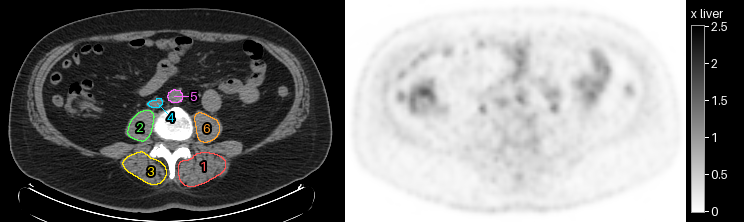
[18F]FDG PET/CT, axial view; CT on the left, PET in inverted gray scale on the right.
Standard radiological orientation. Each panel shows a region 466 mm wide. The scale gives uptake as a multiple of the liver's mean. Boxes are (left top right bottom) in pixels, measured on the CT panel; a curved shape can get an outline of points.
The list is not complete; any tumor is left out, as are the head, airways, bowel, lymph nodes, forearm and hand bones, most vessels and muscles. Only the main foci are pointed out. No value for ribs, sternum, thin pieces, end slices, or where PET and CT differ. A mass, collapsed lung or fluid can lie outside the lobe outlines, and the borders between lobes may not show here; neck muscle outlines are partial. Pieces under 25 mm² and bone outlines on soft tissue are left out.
Abdominal level.
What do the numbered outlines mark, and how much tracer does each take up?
1: left paraspinal muscles, about 0.3 x liver
2: right psoas muscle, about 0.3 x liver
3: right paraspinal muscles, about 0.3 x liver
4: IVC
5: aorta, about 0.9 x liver
6: left psoas muscle, about 0.3 x liver
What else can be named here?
Vertebrae (parts of two levels): (155 108 191 139) and (150 147 156 156) and outline 160,148 164,148 171,155 182,149 186,155 185,157 179,156 175,160 172,177 170,177 170,168 167,160 163,156 157,155 157,150 and (185 149 189 156)